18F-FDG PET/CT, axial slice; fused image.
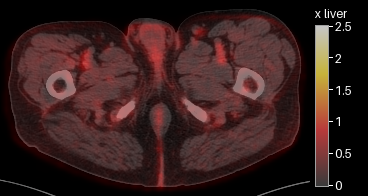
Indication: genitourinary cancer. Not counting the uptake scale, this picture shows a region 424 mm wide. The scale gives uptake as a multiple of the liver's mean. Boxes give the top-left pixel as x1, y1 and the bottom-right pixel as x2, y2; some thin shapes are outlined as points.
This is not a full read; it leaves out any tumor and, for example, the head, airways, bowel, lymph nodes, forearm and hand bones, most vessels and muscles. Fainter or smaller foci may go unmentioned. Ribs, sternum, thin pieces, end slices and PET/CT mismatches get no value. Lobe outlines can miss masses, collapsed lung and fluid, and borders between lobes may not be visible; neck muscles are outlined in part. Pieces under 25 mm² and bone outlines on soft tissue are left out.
The slice passes through the pelvis.
Outlined structures:
Left gluteus maximus: x1=183 y1=114 x2=272 y2=168; mean uptake 0.2 times the liver's
Right gluteus maximus: x1=47 y1=113 x2=140 y2=168; mean uptake 0.2 times the liver's
Left inferior pubic (ischiopubic) ramus and ischium: x1=184 y1=99 x2=206 y2=121; mean uptake 0.4 times the liver's
Right ischium: x1=117 y1=101 x2=134 y2=117
Left femur: x1=233 y1=67 x2=264 y2=98; mean uptake 0.3 times the liver's
Right femur: x1=46 y1=70 x2=75 y2=99; mean uptake 0.3 times the liver's